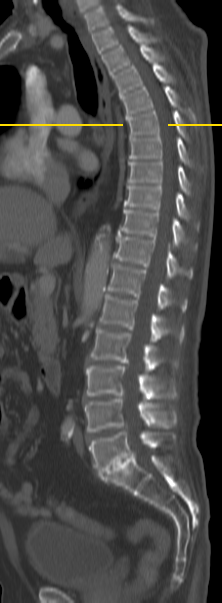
Sagittal CT along the spine; the yellow line, broken over the vertebra, marks the level of the next picture.
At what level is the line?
Level: T6.
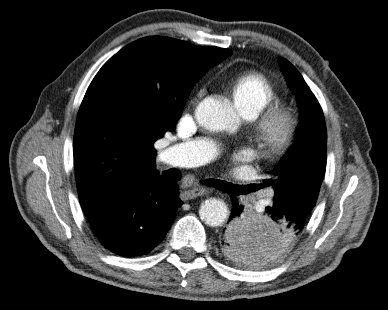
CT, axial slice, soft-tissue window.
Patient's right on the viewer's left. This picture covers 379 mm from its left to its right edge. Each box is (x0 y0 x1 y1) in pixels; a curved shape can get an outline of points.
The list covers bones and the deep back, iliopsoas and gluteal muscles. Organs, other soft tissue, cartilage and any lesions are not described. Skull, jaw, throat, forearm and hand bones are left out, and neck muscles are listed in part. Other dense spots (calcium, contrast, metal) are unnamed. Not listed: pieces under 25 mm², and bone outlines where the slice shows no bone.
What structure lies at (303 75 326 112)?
Left 4th rib.
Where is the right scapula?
Outline 37,156 45,158 51,199 58,216 69,228 69,236 47,196 46,175 34,162.
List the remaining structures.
Right 4th rib: outline 119,47 98,68 86,87 82,100 78,106 73,107 79,87 93,65 107,53
Right 6th rib: (70 195 82 229)
Left scapula: outline 354,175 357,178 357,183 343,201 339,220 316,246 317,241 336,222 340,213 340,200
Left 5th rib: (326 155 332 186)
T6 vertebra: (170 216 205 252) and (167 258 206 275)
Right 5th rib: (64 141 72 172)
Right deep back muscles: (144 265 179 284)
Sternum: (196 31 230 47)
Left 6th rib: (307 204 323 232)
Right 7th rib: outline 167,248 169,251 162,259 142,269 104,260 107,256 141,259 155,256
Left 7th rib: outline 206,251 215,262 235,270 262,273 280,268 282,271 268,280 232,279 219,272 207,259
Left deep back muscles: (189 270 226 289)